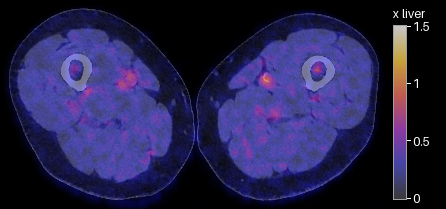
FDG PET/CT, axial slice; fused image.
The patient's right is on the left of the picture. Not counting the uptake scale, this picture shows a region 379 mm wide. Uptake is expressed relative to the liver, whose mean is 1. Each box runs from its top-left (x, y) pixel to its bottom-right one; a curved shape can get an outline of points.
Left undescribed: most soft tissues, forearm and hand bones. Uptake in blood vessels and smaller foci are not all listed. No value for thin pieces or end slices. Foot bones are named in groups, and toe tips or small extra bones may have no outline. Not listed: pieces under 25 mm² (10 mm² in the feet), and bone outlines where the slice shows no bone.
Thighs.
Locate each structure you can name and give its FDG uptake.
Left femur, (301, 54) to (334, 90), about 0.3 x liver. The right femur is at (60, 52) to (91, 90), about 0.3 x liver.